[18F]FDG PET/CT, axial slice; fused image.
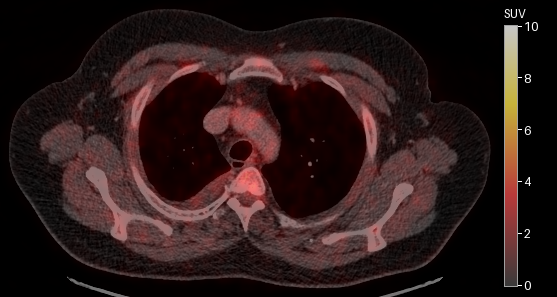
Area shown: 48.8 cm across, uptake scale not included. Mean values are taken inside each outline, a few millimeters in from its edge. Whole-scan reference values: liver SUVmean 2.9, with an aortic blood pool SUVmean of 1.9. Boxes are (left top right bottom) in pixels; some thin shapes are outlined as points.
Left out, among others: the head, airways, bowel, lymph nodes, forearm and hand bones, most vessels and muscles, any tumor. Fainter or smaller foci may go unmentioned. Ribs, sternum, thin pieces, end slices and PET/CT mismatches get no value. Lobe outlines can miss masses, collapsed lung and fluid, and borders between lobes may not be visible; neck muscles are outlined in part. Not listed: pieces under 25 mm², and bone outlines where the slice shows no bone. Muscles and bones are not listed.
Thoracic level.
Outlined structures:
- Left lower lobe: (274 193 315 216)
- Left upper lobe: (262 85 364 212); SUVmean 0.5, well below the liver
- Right upper lobe: (140 74 229 204); SUVmean 0.6, well below the liver
- Aorta: (233 109 276 153)